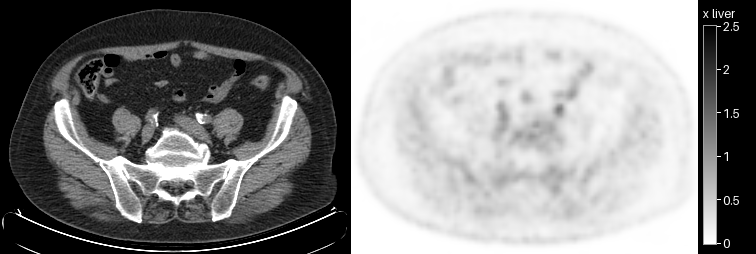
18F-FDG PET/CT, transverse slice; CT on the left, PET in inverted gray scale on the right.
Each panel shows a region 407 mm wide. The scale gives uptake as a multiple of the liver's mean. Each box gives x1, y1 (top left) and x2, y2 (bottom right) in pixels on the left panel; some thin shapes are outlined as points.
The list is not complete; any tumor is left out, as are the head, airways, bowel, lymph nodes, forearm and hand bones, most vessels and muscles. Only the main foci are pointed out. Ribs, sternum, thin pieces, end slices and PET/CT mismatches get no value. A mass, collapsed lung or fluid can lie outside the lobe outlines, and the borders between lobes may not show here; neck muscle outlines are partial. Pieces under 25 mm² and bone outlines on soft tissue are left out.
The slice passes through the pelvis.
| Structure | Location | Uptake |
|---|---|---|
| left iliac artery | x1=195 y1=113 x2=211 y2=123 | - |
| right iliac artery | x1=146 y1=108 x2=157 y2=122 | - |
| left iliac vein | x1=177 y1=115 x2=208 y2=140 | - |
| right iliac vein | x1=141 y1=124 x2=153 y2=141 | - |
| left deep back muscles | x1=181 y1=200 x2=206 y2=221 | mean uptake 0.4 times the liver's |
| right deep back muscles | x1=145 y1=201 x2=171 y2=222 | mean uptake 0.4 times the liver's |
| left gluteus maximus | x1=236 y1=181 x2=288 y2=219 | mean uptake 0.3 times the liver's |
| right gluteus maximus | x1=59 y1=177 x2=114 y2=220 | mean uptake 0.3 times the liver's |
| left gluteus medius | outline 299,118 305,122 309,137 303,159 253,192 242,193 241,187 249,172 290,140 | mean uptake 0.3 times the liver's |
| right gluteus medius | outline 46,129 54,132 72,151 107,179 111,189 109,195 97,192 49,159 43,139 | mean uptake 0.4 times the liver's |
| left psoas | x1=213 y1=110 x2=241 y2=140 | mean uptake 0.3 times the liver's |
| left iliacus | outline 276,107 279,115 269,143 251,155 238,157 236,151 241,146 257,141 264,135 | mean uptake 0.3 times the liver's |
| right psoas | x1=114 y1=110 x2=140 y2=139 | mean uptake 0.3 times the liver's |
| right iliacus | outline 76,122 93,142 114,148 116,154 106,158 89,149 77,132 | mean uptake 0.3 times the liver's |
| left ilium | outline 284,97 289,97 296,103 285,137 259,157 242,175 230,214 213,220 212,203 229,173 232,161 246,161 271,142 | mean uptake 0.5 times the liver's |
| right ilium | outline 61,100 66,101 74,131 86,148 106,161 119,157 118,166 140,205 139,222 124,216 117,208 111,182 99,163 60,132 54,106 | mean uptake 0.5 times the liver's |
| sacrum | x1=119 y1=158 x2=231 y2=205 | mean uptake 0.6 times the liver's |
| vertebra | x1=147 y1=132 x2=206 y2=157 | mean uptake 0.6 times the liver's |